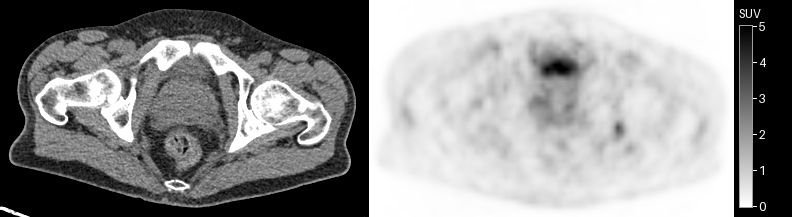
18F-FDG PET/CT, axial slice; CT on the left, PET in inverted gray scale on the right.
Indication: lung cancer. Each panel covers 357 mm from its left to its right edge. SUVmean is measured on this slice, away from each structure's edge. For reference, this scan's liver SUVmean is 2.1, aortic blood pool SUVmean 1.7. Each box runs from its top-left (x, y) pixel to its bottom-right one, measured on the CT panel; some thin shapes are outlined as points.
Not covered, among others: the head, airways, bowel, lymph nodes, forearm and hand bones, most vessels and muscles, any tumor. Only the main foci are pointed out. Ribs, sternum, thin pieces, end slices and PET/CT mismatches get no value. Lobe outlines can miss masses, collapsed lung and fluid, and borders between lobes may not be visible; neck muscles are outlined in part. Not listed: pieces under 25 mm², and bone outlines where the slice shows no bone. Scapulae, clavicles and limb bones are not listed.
The slice passes through the pelvis.
| Structure | Location | Uptake |
|---|---|---|
| left iliac or femoral artery | (261, 51) to (271, 64) | - |
| right iliac or femoral artery | (109, 40) to (122, 49) | - |
| left iliac or femoral vein | (247, 54) to (260, 65) | - |
| right iliac or femoral vein | (121, 42) to (133, 50) | - |
| left gluteus maximus | (198, 145) to (331, 192) | SUVmean 0.6 |
| right gluteus maximus | (35, 125) to (154, 189) | SUVmean 0.5 |
| left iliopsoas | (274, 60) to (297, 85) | SUVmean 0.7 |
| right iliopsoas | (78, 45) to (108, 65) | SUVmean 0.8 |
| left hip bone | outline (202, 41) (217, 44) (227, 58) (254, 79) (247, 90) (247, 106) (274, 125) (267, 134) (232, 152) (228, 152) (228, 148) (238, 132) (239, 79) (232, 71) (216, 74) (207, 61) (193, 52) (193, 47) | SUVmean 1.4 |
| right hip bone | (101, 87) to (135, 141) and (141, 39) to (189, 71) | SUVmean 1.3 |
| coccyx or lowest sacrum | (165, 181) to (187, 190) | - |
Further areas of uptake in the abdomen or pelvis: (175, 61) to (203, 74); peak above SUV 5, the top of the scale.